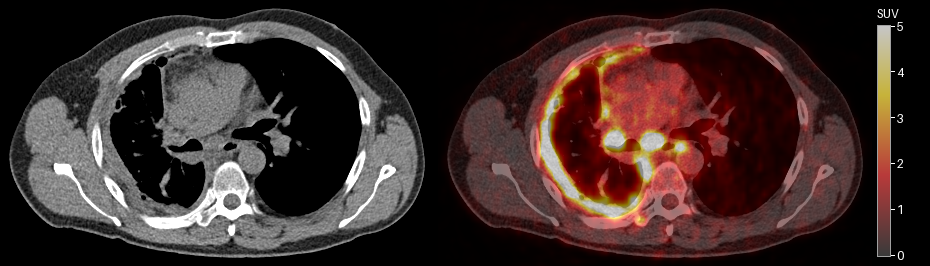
FDG PET/CT, axial view; CT on the left, PET fused with CT on the right.
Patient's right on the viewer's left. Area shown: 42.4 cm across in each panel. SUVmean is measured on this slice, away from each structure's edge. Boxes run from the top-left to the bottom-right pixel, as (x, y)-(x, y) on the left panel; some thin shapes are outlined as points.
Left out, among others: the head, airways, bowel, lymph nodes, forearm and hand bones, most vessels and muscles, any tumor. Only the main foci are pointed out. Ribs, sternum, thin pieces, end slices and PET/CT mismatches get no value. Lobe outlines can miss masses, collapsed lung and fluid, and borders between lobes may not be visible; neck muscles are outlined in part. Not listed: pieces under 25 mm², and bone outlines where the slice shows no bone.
Thoracic level.
Anatomy and uptake:
Left lower lobe: (256, 118)-(360, 214); SUVmean about 0.5
Right lower lobe: (161, 192)-(184, 207) and (199, 163)-(204, 183) and (153, 207)-(165, 214)
Left upper lobe: (215, 40)-(358, 134); SUVmean about 0.5
Right upper lobe: (108, 66)-(201, 208); SUVmean about 0.9
Aorta: (184, 81)-(212, 108) and (238, 144)-(266, 174); SUVmean about 1.4 outside the focus
Pulmonary artery: (185, 67)-(244, 135) and (278, 136)-(286, 146); SUVmean about 1.6
Left deep back muscles: (238, 217)-(274, 240); SUVmean about 0.6
Right deep back muscles: (193, 217)-(227, 240); SUVmean about 0.5
Left scapula: outline (385, 165) (392, 166) (394, 172) (381, 180) (373, 196) (363, 208) (348, 222) (340, 226) (344, 219) (352, 216) (370, 197) (380, 171)
Right scapula: outline (56, 163) (68, 164) (87, 198) (104, 213) (115, 217) (119, 224) (94, 208) (83, 197) (76, 183) (69, 176) (57, 173) (54, 168)
Sternum: (204, 31)-(239, 46)
Vertebrae (parts of two levels): (198, 163)-(255, 225) and (228, 224)-(234, 234); SUVmean about 1.4
Right ribs: (121, 44)-(166, 81) and (93, 127)-(102, 166) and (106, 178)-(126, 206) and outline (209, 190) (213, 193) (213, 199) (188, 225) (160, 227) (145, 221) (146, 218) (182, 218) (204, 202)
Left ribs: (320, 49)-(343, 71) and (359, 99)-(368, 126) and (344, 152)-(363, 192)
There is a focus of increased uptake in the chest, right of the midline, next to the right upper lobe and the pulmonary artery (peak over SUV 5, where the scale ends), at (196, 132)-(227, 182). A focus of increased uptake lies in the chest, right of the midline, next to the right upper lobe, at (165, 128)-(187, 151); peak over SUV 5, where the scale ends. Increased uptake in the chest, right of the midline, next to the right upper lobe and a right rib covers (102, 90)-(202, 218) (peak over SUV 5, where the scale ends). A focus of increased uptake lies at the edge of the aorta, at (235, 141)-(246, 151); peak over SUV 5, where the scale ends. A focus of increased uptake lies in the chest, right of the midline, next to the right upper lobe, at (163, 104)-(171, 118); peak over SUV 5, where the scale ends. There is a focus of increased uptake in the chest, right of the midline, next to the right upper lobe (peak SUV 4.5 in this picture), at (161, 54)-(181, 72).